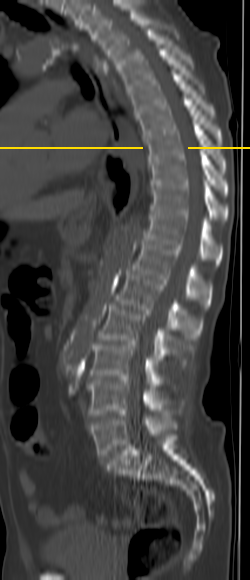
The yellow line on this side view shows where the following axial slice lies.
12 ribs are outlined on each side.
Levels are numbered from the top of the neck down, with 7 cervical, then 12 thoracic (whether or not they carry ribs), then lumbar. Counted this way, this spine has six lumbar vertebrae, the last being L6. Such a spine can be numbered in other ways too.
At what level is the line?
The line crosses the T9 vertebral body.
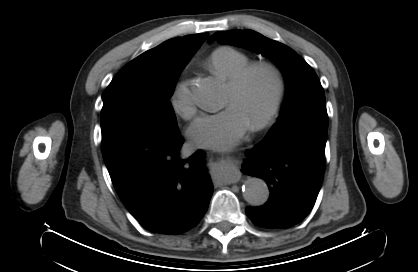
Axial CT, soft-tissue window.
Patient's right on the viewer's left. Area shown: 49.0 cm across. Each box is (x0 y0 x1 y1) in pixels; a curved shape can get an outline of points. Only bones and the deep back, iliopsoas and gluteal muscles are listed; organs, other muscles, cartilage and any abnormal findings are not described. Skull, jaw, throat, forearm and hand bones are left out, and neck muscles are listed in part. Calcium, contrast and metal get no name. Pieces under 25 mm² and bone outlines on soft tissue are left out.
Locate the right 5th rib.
At (101 74 111 87).
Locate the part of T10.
At (229 227 241 233) and (212 229 220 233).
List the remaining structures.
Right 7th rib: (94 126 100 145)
Right 8th rib: (103 168 112 193)
Right 4th rib: (133 46 144 56)
Left deep back muscles: (230 237 266 252)
Left 8th rib: (326 143 328 160)
Left humerus: (368 132 384 154)
Right 6th rib: (95 98 102 111)
Left 9th rib: (306 191 321 221)
T9 vertebra: (209 191 241 223) and outline 241,229 243,229 243,233 233,236 228,241 225,248 223,248 222,243 217,238 209,233 211,230 221,236 226,236
Left 5th rib: (305 57 316 68)
Left 6th rib: (321 77 327 88)
Sternum: (194 20 225 31)
Left 7th rib: (327 103 332 117)
Right 9th rib: (127 214 151 235)
Right humerus: (34 136 51 158)
Right deep back muscles: (192 238 219 251)
Left 10th rib: (242 219 260 235)